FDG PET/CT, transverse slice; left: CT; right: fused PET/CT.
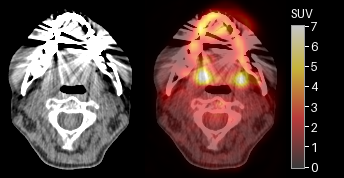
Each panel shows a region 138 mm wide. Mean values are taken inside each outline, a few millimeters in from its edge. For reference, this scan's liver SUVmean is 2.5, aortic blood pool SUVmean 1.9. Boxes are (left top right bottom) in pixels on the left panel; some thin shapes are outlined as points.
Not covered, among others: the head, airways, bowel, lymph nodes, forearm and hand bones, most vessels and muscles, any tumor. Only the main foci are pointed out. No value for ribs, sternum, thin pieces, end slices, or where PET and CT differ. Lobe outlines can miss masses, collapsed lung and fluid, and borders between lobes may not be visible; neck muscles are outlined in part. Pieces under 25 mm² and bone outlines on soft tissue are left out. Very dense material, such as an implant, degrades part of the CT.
Level of the upper cervical spine.
Cervical vertebra, (46 97 97 149), SUVmean 2.4.
There is a focus of increased uptake at the level of the upper neck, right of the midline, in front of the spine (peak above SUV 7, the top of the scale), at (48 58 72 85). Focal uptake at the level of the upper neck, left of the midline, in front of the spine, at (84 68 113 87): peak above SUV 7, the top of the scale. There is a focus of increased uptake at the level of the upper neck, over 4 cm in front of the spine, near the midline (peak SUV 5.8 in this picture), at (51 11 75 36). Focal uptake at the level of the upper neck, over 4 cm in front of the spine, near the midline, at (65 21 87 36): peak SUV 4.6 in this picture. There is a focus of increased uptake at the level of the upper neck, over 4 cm in front of the spine (peak SUV 4.2 in this picture), at (45 42 52 49). There is a focus of increased uptake at the level of the upper neck, left of the midline, in front of the spine (peak SUV 3.9 in this picture), at (95 54 99 63).